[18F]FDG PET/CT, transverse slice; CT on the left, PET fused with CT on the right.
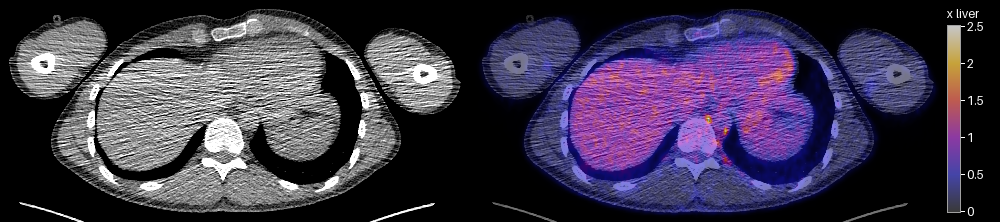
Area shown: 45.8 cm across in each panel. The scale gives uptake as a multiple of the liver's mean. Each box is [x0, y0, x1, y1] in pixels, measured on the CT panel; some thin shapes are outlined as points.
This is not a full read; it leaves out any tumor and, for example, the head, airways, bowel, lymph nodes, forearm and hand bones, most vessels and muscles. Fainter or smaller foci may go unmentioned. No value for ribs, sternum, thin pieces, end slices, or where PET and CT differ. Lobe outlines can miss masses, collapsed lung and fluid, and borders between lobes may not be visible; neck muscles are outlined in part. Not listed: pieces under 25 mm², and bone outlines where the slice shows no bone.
Level of the lung bases and upper abdomen.
| Structure | Location | Uptake |
|---|---|---|
| liver | [98, 61, 240, 166] | here 1.0 times the whole liver's mean |
| left lower lobe | outline 322,89 357,94 360,110 351,153 343,165 320,182 293,183 279,179 250,151 249,144 255,136 258,120 262,121 266,140 276,154 292,160 315,157 332,139 336,122 332,101 318,96 | mean uptake 0.3 times the liver's |
| right lower lobe | outline 203,126 196,150 177,171 160,179 129,180 115,176 95,148 97,138 103,153 114,163 130,169 149,169 176,157 187,140 and [114, 66, 123, 74] | - |
| right middle lobe | [132, 49, 180, 62] | - |
| left upper lobe | [321, 55, 354, 90] | mean uptake 0.1 times the liver's |
| spleen | [273, 118, 329, 154] | mean uptake 0.8 times the liver's |
| stomach | [267, 108, 294, 131] | - |
| myocardium | [276, 41, 318, 87] | mean uptake 1.0 times the liver's |
| left ventricle | [290, 47, 312, 75] | mean uptake 1.0 times the liver's |
| right ventricle | [222, 38, 292, 78] | mean uptake 0.8 times the liver's |
| aorta | [238, 112, 257, 131] | mean uptake 0.8 times the liver's |
| inferior vena cava | [201, 101, 219, 116] | - |
| left deep back muscles | [228, 172, 282, 201] | mean uptake 0.2 times the liver's |
| right deep back muscles | [166, 169, 218, 198] | mean uptake 0.2 times the liver's |
| left humerus | [412, 64, 436, 83] | mean uptake 0.1 times the liver's |
| right humerus | [31, 53, 54, 73] | mean uptake 0.1 times the liver's |
| sternum | [213, 23, 245, 39] | - |
| vertebra | [205, 118, 242, 152] and [202, 159, 245, 179] | mean uptake 0.8 times the liver's |
| right ribs | [108, 61, 121, 75] and [90, 84, 98, 98] and [88, 112, 93, 127] and [88, 138, 94, 153] and [99, 166, 115, 181] and [140, 183, 161, 189] | - |
| left ribs | [348, 61, 358, 78] and [362, 93, 367, 107] and [359, 120, 364, 136] and [350, 149, 358, 166] and [321, 177, 338, 189] and [280, 181, 298, 189] | - |